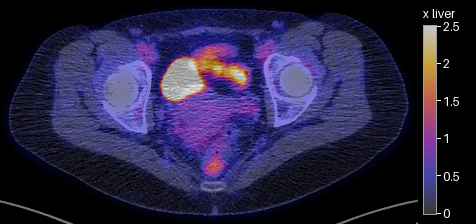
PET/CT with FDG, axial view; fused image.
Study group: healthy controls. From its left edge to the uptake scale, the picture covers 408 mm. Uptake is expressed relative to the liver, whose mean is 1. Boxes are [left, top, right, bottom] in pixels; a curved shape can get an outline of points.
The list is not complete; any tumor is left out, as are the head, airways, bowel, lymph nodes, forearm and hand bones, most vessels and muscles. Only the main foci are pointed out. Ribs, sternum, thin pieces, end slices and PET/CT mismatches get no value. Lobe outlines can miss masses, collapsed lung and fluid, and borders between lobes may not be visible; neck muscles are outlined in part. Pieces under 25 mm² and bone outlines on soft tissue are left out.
Pelvic level.
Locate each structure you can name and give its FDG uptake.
| Structure | Location | Uptake |
|---|---|---|
| left external iliac or femoral artery | [266, 37, 274, 46] | - |
| right external iliac or femoral artery | [137, 41, 145, 50] | - |
| left external iliac or femoral vein | [255, 44, 268, 58] | - |
| right external iliac or femoral vein | [144, 47, 157, 61] | - |
| left gluteus maximus | outline 360,102 368,110 368,116 353,132 290,156 252,183 245,186 237,183 238,171 270,145 287,134 339,116 | mean uptake 0.2 times the liver's |
| right gluteus maximus | outline 58,107 73,121 136,142 174,162 188,174 191,186 181,189 131,161 72,143 56,129 | mean uptake 0.2 times the liver's |
| left gluteus medius | [323, 54, 360, 118] | mean uptake 0.3 times the liver's |
| right gluteus medius | [55, 59, 89, 123] | mean uptake 0.3 times the liver's |
| left gluteus minimus | [312, 50, 339, 110] | mean uptake 0.3 times the liver's |
| right gluteus minimus | [81, 81, 108, 118] | - |
| left iliopsoas | [275, 28, 311, 53] | mean uptake 0.3 times the liver's |
| right iliopsoas | [103, 36, 140, 60] | mean uptake 0.4 times the liver's |
| left ilium and acetabulum | [263, 53, 316, 127] | mean uptake 0.5 times the liver's |
| right ilium and acetabulum | [106, 61, 151, 133] | mean uptake 0.5 times the liver's |
| coccyx or lowest sacrum | [203, 182, 223, 190] | - |
| left femur | [279, 62, 314, 95] | mean uptake 0.2 times the liver's |
| right femur | [101, 70, 138, 106] | mean uptake 0.2 times the liver's |
There is increased uptake outside the named organs at [229, 68, 245, 81] and [212, 63, 222, 72] (highest among them: peak over 2.5 x liver, where the scale ends). Uptake is also increased at [161, 58, 202, 100] (peak over 2.5 x liver, where the scale ends).